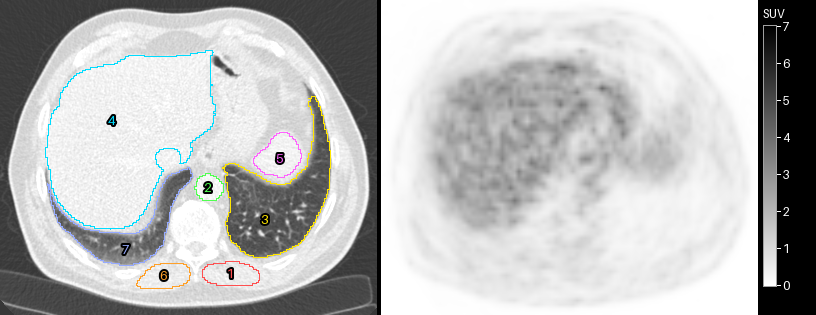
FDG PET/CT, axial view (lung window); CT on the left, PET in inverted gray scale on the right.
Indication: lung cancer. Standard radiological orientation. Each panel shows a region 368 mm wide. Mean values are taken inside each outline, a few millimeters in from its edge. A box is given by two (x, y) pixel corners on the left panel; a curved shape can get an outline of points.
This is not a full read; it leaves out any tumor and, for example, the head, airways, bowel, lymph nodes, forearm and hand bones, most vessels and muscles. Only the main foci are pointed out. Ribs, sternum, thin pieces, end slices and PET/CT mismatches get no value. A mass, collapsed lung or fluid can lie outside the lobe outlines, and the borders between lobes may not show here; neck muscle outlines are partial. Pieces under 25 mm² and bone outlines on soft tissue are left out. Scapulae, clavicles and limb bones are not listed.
Lower chest and upper abdomen.
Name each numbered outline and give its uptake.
1: left paraspinal muscles, mean SUV 0.6
2: aorta, mean SUV 1.7, below the liver
3: lower lobe of the left lung, mean SUV 0.4, well below the liver
4: liver, mean SUV 2.3
5: spleen, mean SUV 1.9, below the liver
6: right paraspinal muscles, mean SUV 0.7
7: lower lobe of the right lung, mean SUV 0.8, well below the liver
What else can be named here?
Upper lobe of the left lung: (305, 86)-(313, 97)
Stomach with its contents: (211, 50)-(267, 157); mean SUV 1.9; within 1 cm of its outline or inside it: SUV up to 4.0 here
IVC: (156, 149)-(179, 168); mean SUV 2.4, similar to the liver
Vertebrae (parts of two levels): (174, 201)-(218, 243) and (177, 240)-(189, 243) and (202, 246)-(213, 252) and (179, 249)-(189, 254) and (176, 253)-(216, 271)
Right ribs: (74, 50)-(89, 66) and (39, 106)-(49, 135) and (37, 169)-(46, 200) and (65, 240)-(98, 268) and (116, 269)-(138, 277)
Left ribs: (267, 42)-(283, 55) and (311, 81)-(324, 106) and (331, 138)-(338, 165) and (314, 196)-(335, 232) and (264, 255)-(293, 269)